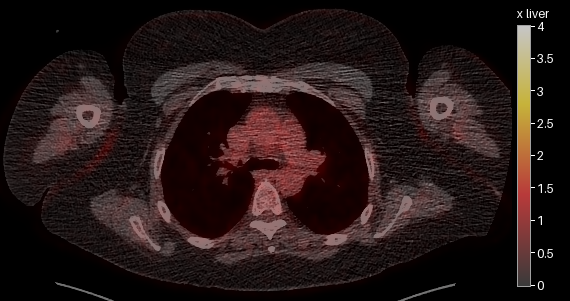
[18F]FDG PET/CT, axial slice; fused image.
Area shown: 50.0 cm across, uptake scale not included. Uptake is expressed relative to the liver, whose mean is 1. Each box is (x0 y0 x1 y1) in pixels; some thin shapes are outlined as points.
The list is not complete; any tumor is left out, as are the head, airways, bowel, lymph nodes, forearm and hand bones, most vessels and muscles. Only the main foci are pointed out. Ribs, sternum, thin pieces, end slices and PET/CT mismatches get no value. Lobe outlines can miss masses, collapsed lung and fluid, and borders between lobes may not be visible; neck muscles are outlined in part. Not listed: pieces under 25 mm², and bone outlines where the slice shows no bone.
The slice passes through the chest.
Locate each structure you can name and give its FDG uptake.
Structures:
- Left lower lobe: (287 193 354 233); mean uptake 0.2 times the liver's
- Right lower lobe: outline 250,191 248,204 240,218 220,235 199,235 179,221 225,210; mean uptake 0.2 times the liver's
- Left upper lobe: (287 93 367 218); mean uptake 0.2 times the liver's
- Right upper lobe: (161 92 252 220); mean uptake 0.2 times the liver's
- Aorta: (247 110 278 147) and (276 167 303 195); mean uptake 0.8 times the liver's
- Pulmonary artery: (280 119 310 175); mean uptake 0.7 times the liver's
- Left deep back muscles: (275 229 307 248); mean uptake 0.3 times the liver's
- Right deep back muscles: (234 231 265 248); mean uptake 0.3 times the liver's
- Left humerus: (429 97 453 119); mean uptake 0.3 times the liver's
- Right humerus: (76 104 100 127); mean uptake 0.3 times the liver's
- Left scapula: (375 196 411 236)
- Right scapula: (130 216 159 249)
- Sternum: (243 76 279 91)
- Vertebra: (252 181 281 216) and (250 220 285 237); mean uptake 0.6 times the liver's
- Right ribs: (191 79 220 102) and (154 148 163 178) and (158 202 170 221) and (189 237 213 247)
- Left ribs: (298 82 333 104) and (365 148 373 178) and (361 205 371 222) and (326 234 345 244)